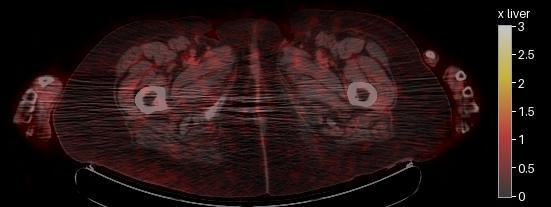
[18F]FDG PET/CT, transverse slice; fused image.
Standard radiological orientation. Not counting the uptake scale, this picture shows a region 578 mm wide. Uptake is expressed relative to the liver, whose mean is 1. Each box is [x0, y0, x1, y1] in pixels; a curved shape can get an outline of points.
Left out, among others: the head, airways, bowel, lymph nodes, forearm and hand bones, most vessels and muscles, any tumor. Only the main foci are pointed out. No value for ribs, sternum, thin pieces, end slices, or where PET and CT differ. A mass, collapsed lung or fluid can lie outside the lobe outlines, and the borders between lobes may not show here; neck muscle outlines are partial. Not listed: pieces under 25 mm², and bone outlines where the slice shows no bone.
Pelvis.
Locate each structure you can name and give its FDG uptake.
Structures:
Left gluteus maximus: [338, 116, 387, 146]; mean uptake 0.2 times the liver's
Right gluteus maximus: [134, 122, 218, 161]; mean uptake 0.2 times the liver's
Right ischium: [204, 102, 221, 119]
Left femur: [347, 81, 376, 107]; mean uptake 0.2 times the liver's
Right femur: [135, 86, 168, 114]; mean uptake 0.2 times the liver's